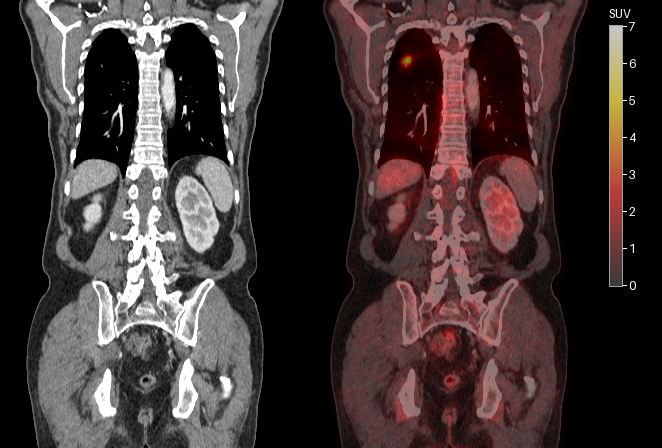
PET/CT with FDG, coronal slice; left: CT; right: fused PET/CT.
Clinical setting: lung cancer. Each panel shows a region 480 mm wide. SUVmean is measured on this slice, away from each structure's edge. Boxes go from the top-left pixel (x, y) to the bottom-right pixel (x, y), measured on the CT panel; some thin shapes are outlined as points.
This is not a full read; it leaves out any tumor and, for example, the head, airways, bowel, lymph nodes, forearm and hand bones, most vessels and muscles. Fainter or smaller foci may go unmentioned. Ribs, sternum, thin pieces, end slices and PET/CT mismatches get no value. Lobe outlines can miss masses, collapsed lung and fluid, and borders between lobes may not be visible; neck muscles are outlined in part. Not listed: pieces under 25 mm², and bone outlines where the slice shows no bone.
The plane lies in the back part of the trunk.
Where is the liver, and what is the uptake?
At (71, 159) to (116, 198); SUVmean about 1.6.
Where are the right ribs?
At (92, 21) to (126, 33) and (129, 37) to (134, 42) and (82, 39) to (90, 48) and (135, 49) to (139, 57) and (80, 52) to (86, 61) and (79, 67) to (83, 78) and (77, 84) to (83, 95) and (79, 101) to (83, 111) and (76, 124) to (79, 136) and (71, 150) to (75, 162) and (126, 167) to (131, 177) and (65, 182) to (69, 194).
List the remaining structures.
Left kidney: (174, 176) to (217, 252); SUVmean about 1.6
Vertebrae (parts of 17 levels): (143, 2) to (149, 10) and (143, 13) to (151, 23) and (137, 17) to (169, 35) and (126, 21) to (135, 29) and (136, 36) to (144, 44) and (152, 36) to (160, 46) and (139, 52) to (159, 68) and (139, 67) to (158, 83) and (138, 84) to (158, 98) and (138, 97) to (160, 111) and (137, 114) to (161, 128) and (135, 131) to (161, 145) and (134, 148) to (162, 164) and (131, 165) to (140, 179) and (149, 167) to (162, 179) and (129, 186) to (137, 198) and (153, 187) to (159, 200) and outline (132, 204) (134, 204) (138, 214) (138, 222) (136, 225) (137, 233) (135, 223) (132, 219) (124, 218) (122, 216) (123, 212) (129, 211) and (148, 206) to (160, 224) and outline (152, 225) (156, 227) (160, 234) (173, 232) (175, 239) (164, 239) (163, 241) (155, 239) (153, 258) (151, 258) (147, 247) (143, 243) (140, 247) (138, 258) (134, 260) (132, 252) (133, 240) (123, 239) (123, 236) (126, 235) (131, 227) (134, 227) (135, 240) (138, 239) (140, 234) (143, 238) (147, 234) (150, 240) and (110, 232) to (115, 239) and outline (157, 247) (161, 253) (162, 260) (158, 261) (156, 275) (154, 275) (145, 260) (144, 265) (140, 268) (140, 273) (135, 280) (132, 280) (130, 268) (138, 266) (141, 259) (146, 257) (154, 262) and (127, 251) to (131, 261) and (151, 266) to (177, 286) and outline (129, 268) (129, 280) (128, 282) (131, 285) (137, 285) (140, 282) (141, 279) (142, 279) (142, 286) (140, 287) (137, 293) (135, 293) (134, 291) (130, 290) (129, 283) (127, 282) (127, 272) (129, 271); SUVmean about 1.3
Right kidney: (84, 195) to (100, 230)
Left deep back muscles: (151, 0) to (170, 20); SUVmean about 0.7
Right gluteus maximus: (41, 302) to (103, 447); SUVmean about 0.6
Left scapula: outline (240, 11) (244, 11) (244, 20) (237, 28) (237, 89) (237, 75) (235, 72) (237, 37) (229, 22) (218, 20) (216, 15) (217, 13) (223, 19) (232, 21) and (229, 92) to (236, 111); SUVmean about 0.7
Left gluteus medius: (200, 287) to (237, 368); SUVmean about 0.6
Right deep back muscles: (108, 253) to (126, 286) and (124, 0) to (142, 25); SUVmean about 0.7
Left upper lobe: (169, 24) to (215, 72); SUVmean about 0.4
Left ribs: outline (181, 17) (182, 19) (198, 19) (199, 21) (203, 22) (206, 27) (204, 29) (199, 23) (194, 23) (193, 21) (184, 21) (183, 23) (177, 23) (176, 25) (171, 25) (170, 27) (170, 22) (173, 19) (180, 19) and (162, 34) to (169, 40) and (209, 36) to (217, 44) and (160, 49) to (163, 57) and (216, 51) to (222, 59) and (218, 66) to (222, 76) and (218, 82) to (223, 93) and (220, 103) to (224, 115) and (223, 124) to (227, 138) and (228, 152) to (231, 164) and (162, 169) to (166, 177) and (235, 191) to (237, 201)
Right ilium: (93, 279) to (114, 344); SUVmean about 1.0
Left lower lobe: (165, 49) to (227, 166); SUVmean about 0.6
Aorta: (161, 69) to (175, 111); SUVmean about 1.2
Sacrum: (113, 291) to (184, 336); SUVmean about 1.0
Right scapula: outline (36, 0) (52, 0) (48, 10) (65, 26) (79, 22) (77, 27) (71, 27) (65, 34) (64, 41) (64, 85) (70, 95) (73, 96) (73, 102) (71, 102) (63, 87) (62, 34) (52, 23) (49, 13) (39, 6); SUVmean about 1.0
Spleen: (196, 157) to (233, 213); SUVmean about 0.9
Left gluteus maximus: outline (240, 322) (246, 334) (248, 358) (248, 389) (244, 408) (234, 426) (234, 438) (231, 447) (206, 447) (202, 433) (214, 426) (223, 417) (223, 414) (235, 404) (239, 395) (239, 386) (232, 374) (235, 370) (235, 362) (232, 356) (238, 348) (237, 336); SUVmean about 0.5
Right hip bone: (94, 369) to (115, 415); SUVmean about 0.8
Right gluteus medius: (77, 283) to (97, 346); SUVmean about 0.6
Left femur: (221, 377) to (230, 396)
Right upper lobe: (84, 28) to (134, 83); SUVmean about 0.6
Right lower lobe: (75, 58) to (137, 175); SUVmean about 0.7
Left ilium: (177, 277) to (213, 344); SUVmean about 1.0
Left hip bone: (173, 360) to (197, 417); SUVmean about 0.8
There is a focus of increased uptake in the right lung field, in or next to the right upper lobe (peak SUV 5.6 in this picture), at (97, 56) to (107, 65).